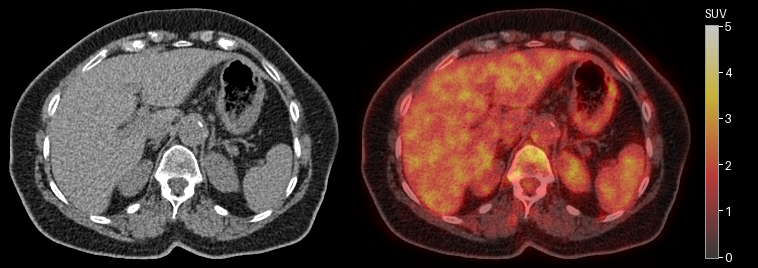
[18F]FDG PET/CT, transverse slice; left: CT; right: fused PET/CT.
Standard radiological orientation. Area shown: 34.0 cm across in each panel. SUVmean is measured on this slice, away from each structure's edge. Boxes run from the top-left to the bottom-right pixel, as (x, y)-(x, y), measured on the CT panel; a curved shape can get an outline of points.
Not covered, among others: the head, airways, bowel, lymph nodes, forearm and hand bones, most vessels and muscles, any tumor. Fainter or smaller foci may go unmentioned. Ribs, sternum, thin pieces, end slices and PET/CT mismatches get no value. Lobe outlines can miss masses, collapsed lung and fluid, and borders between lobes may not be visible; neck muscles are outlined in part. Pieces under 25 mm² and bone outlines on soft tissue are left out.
Abdominal level.
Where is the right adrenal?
At (147, 139)-(160, 149).
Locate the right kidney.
At (118, 159)-(151, 196).
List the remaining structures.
IVC: (144, 120)-(170, 139); mean SUV 1.8
Left paraspinal muscles: (180, 201)-(237, 236); mean SUV 0.8
Portal or splenic vein: (126, 107)-(148, 130) and (231, 145)-(237, 155)
Left kidney: (204, 151)-(239, 192); mean SUV 2.4
Spleen: (243, 144)-(291, 212); mean SUV 2.2
Left adrenal: (209, 133)-(217, 146)
Right paraspinal muscles: (120, 201)-(170, 236); mean SUV 1.0
Vertebrae (parts of two levels): (155, 145)-(202, 192) and (163, 193)-(191, 217); mean SUV 2.5
Stomach with its contents: (217, 57)-(265, 133); mean SUV 1.1
Left ribs: (266, 66)-(279, 79) and (291, 102)-(297, 119) and (295, 137)-(299, 155) and (288, 177)-(296, 195) and (215, 205)-(226, 213) and (251, 210)-(271, 221)
Right ribs: (83, 51)-(105, 69) and (49, 93)-(59, 113) and (44, 137)-(48, 156) and (50, 180)-(65, 201) and (127, 204)-(139, 212) and (90, 216)-(108, 223)
Aorta: (178, 116)-(208, 146); mean SUV 1.7
Liver: (50, 48)-(233, 213); mean SUV 2.2